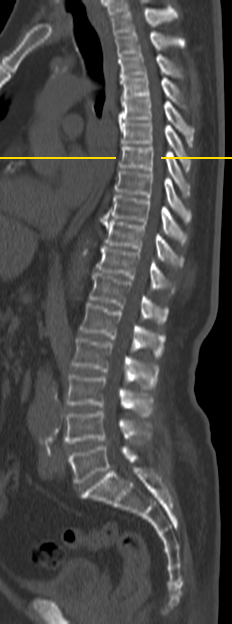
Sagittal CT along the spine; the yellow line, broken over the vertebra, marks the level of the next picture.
The line runs through the body of T7.
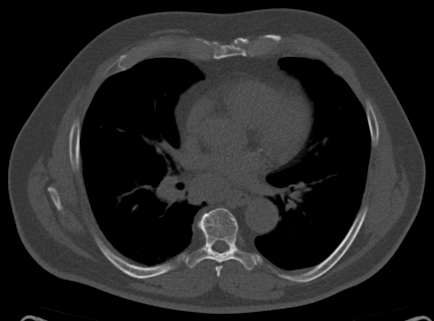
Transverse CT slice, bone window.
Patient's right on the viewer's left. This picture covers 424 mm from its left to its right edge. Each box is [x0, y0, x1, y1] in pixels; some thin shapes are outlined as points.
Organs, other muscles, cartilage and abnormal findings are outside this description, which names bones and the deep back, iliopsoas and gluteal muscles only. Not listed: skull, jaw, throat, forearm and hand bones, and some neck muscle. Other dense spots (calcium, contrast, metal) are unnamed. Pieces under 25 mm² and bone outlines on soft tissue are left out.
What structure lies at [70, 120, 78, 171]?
Right rib 6.
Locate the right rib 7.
Outline 98,242 113,256 139,268 174,263 178,257 186,256 166,272 138,278 110,261.
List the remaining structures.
Left rib 6: [367, 102, 377, 145]
Left rib 7: outline 363,209 362,224 351,244 322,275 309,281 293,281 278,275 299,276 316,268 346,238 and [252, 254, 262, 263]
Sternum: [213, 40, 245, 58]
Right scapula: [49, 188, 61, 209]
Left paraspinal muscles: [223, 263, 269, 292]
Right rib 5: [106, 55, 127, 73]
Right paraspinal muscles: [164, 262, 212, 290]
Part of T6: [216, 265, 222, 275]
T7: [186, 208, 255, 268]